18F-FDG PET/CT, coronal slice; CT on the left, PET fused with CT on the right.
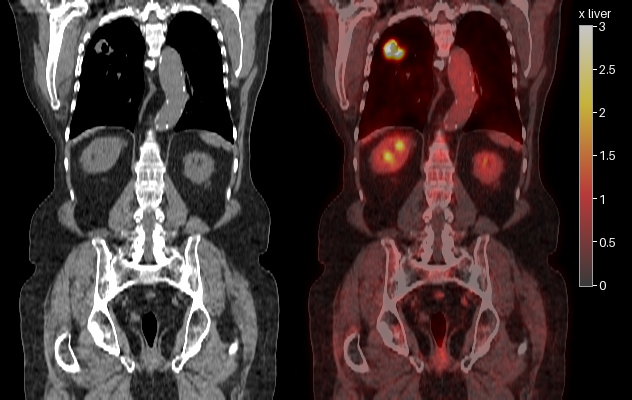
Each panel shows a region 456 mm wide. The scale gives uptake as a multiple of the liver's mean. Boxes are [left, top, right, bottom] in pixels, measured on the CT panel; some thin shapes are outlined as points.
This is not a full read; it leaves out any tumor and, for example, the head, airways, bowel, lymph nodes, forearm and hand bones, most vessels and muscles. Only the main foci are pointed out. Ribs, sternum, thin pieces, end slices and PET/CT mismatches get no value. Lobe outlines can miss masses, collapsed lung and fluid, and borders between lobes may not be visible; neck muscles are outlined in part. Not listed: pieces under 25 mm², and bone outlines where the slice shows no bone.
The plane lies in the back part of the trunk.
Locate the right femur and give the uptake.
At [55, 334, 79, 374] and [89, 331, 93, 336]; mean uptake 0.2 times the liver's.
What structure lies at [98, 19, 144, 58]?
Right upper lobe, mean uptake 0.2 times the liver's.
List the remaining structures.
Left upper lobe: [166, 12, 221, 65]; mean uptake 0.2 times the liver's
Left psoas: [166, 178, 185, 224]; mean uptake 0.2 times the liver's
Sacrum: [111, 253, 184, 293]; mean uptake 0.4 times the liver's
Right gluteus medius: [52, 241, 94, 330]; mean uptake 0.3 times the liver's
Left scapula: outline 222,0 238,0 239,3 239,21 242,37 241,68 239,74 236,74 237,69 240,65 241,52 239,25 236,16 234,15 233,9 229,8 228,5 224,5; mean uptake 0.3 times the liver's
Right lower lobe: [70, 37, 143, 136] and [95, 31, 102, 36]; mean uptake 0.3 times the liver's
Right ilium, acetabulum and ischium: [88, 237, 118, 355]; mean uptake 0.4 times the liver's
Left gluteus medius: [199, 241, 237, 308]; mean uptake 0.3 times the liver's
Left ilium, acetabulum and ischium: outline 193,234 199,234 196,252 200,275 201,302 208,312 210,324 209,330 206,336 203,337 197,352 189,355 178,371 172,371 172,359 180,355 185,343 186,325 193,305 193,297 183,290 186,265 185,250 188,246 189,237 192,237; mean uptake 0.3 times the liver's
Right gluteus minimus: outline 89,287 91,287 92,294 91,305 88,309 85,321 83,324 81,324 81,319 86,311 86,294 89,290
Right ribs: outline 119,9 127,9 129,15 118,15 117,18 109,18 108,21 103,21 102,24 100,24 101,19 103,19 104,16 108,16 109,12 118,12 and [141, 25, 143, 30] and [84, 34, 88, 43] and [78, 44, 83, 52] and [77, 56, 81, 68] and [75, 66, 80, 77] and [74, 81, 78, 93] and [71, 100, 74, 111] and [65, 128, 68, 140] and [64, 159, 66, 171] and [70, 191, 73, 199]
Right deep back muscles: [127, 0, 145, 8]
Right scapula: outline 67,0 85,0 87,8 84,15 76,15 63,28 54,78 58,108 53,108 46,80 50,49 50,16 58,16; mean uptake 0.4 times the liver's
Left deep back muscles: [158, 0, 173, 5]
Right psoas: [110, 181, 132, 230]; mean uptake 0.2 times the liver's
Vertebrae (parts of 12 levels): [144, 0, 160, 11] and [157, 3, 175, 18] and [128, 6, 147, 21] and [146, 25, 163, 40] and [149, 41, 161, 52] and [149, 53, 157, 55] and [144, 137, 156, 146] and [137, 147, 162, 165] and [136, 166, 164, 186] and [136, 187, 162, 208] and [134, 209, 142, 221] and [155, 209, 163, 221] and [122, 225, 144, 246] and [152, 225, 175, 246] and [119, 241, 142, 255] and [153, 241, 176, 255]; mean uptake 0.7 times the liver's
Left ribs: [175, 3, 199, 11] and [212, 19, 217, 27] and [164, 22, 166, 30] and [218, 31, 222, 40] and [221, 47, 225, 55] and [223, 66, 227, 71] and [223, 78, 227, 86] and [226, 97, 230, 108] and [233, 128, 236, 140] and [234, 159, 237, 171] and [227, 187, 230, 199]
Spleen: [199, 131, 231, 149]; mean uptake 0.7 times the liver's
Left femur: [229, 344, 236, 355]
Right inferior pubic (ischiopubic) ramus and ischium: [121, 356, 134, 371]
Left gluteus maximus: [235, 278, 255, 349]; mean uptake 0.3 times the liver's
Left kidney: [184, 150, 214, 183]; mean uptake 0.9 times the liver's
Right kidney: [81, 137, 123, 171]; mean uptake 1.3 times the liver's
Left lower lobe: [175, 53, 232, 143]; mean uptake 0.3 times the liver's
Right clavicle: [86, 0, 89, 2]
Right humerus: [41, 0, 66, 15]; mean uptake 0.2 times the liver's
Aorta: [155, 47, 187, 130]; mean uptake 0.8 times the liver's
Right gluteus maximus: [47, 306, 54, 324] and [49, 331, 51, 336]
On PET there is increased uptake at [96, 153, 101, 158] and [107, 141, 113, 149], in or next to the right kidney (highest among them: peak uptake 2.6 times the liver's mean).
A focus of increased uptake lies in the right lung field, at [94, 41, 115, 58]; peak above 3 times the liver's mean, the top of the scale.